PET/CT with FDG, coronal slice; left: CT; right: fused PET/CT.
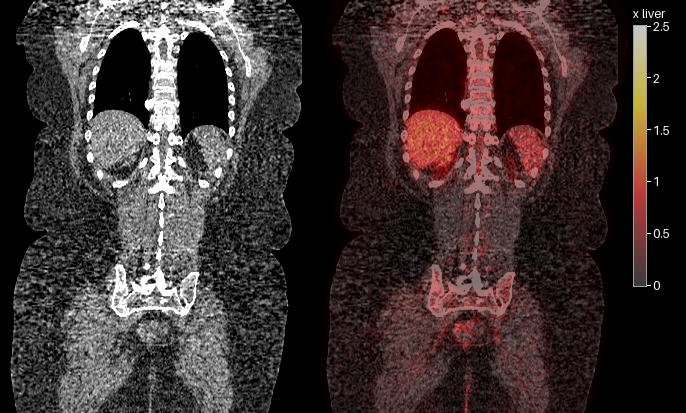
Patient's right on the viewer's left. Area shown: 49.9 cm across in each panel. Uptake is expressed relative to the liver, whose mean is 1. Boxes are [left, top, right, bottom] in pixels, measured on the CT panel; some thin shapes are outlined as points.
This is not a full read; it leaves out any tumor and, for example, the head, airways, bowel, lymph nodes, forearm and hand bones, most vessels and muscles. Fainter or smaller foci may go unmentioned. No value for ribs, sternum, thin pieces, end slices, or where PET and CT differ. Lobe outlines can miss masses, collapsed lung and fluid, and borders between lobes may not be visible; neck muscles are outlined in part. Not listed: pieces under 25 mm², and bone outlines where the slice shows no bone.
The plane lies in the back part of the trunk.
Right kidney: [122, 160, 132, 166]. Liver [91, 111, 145, 169]: here 1.0 times the whole liver's mean. The left lower lobe is at [178, 44, 228, 138], mean uptake 0.2 times the liver's. Right lower lobe [93, 50, 148, 128]: mean uptake 0.3 times the liver's. Left upper lobe at outline 191,34 201,34 207,38 219,54 221,62 192,43 184,43. The right upper lobe is at [105, 31, 144, 56], mean uptake 0.2 times the liver's. The spleen is at [194, 127, 224, 169], mean uptake 0.7 times the liver's. The left deep back muscles are at [164, 182, 201, 280] and [166, 1, 182, 31], mean uptake 0.2 times the liver's. Right deep back muscles [119, 182, 157, 276] and [141, 1, 159, 30]: mean uptake 0.2 times the liver's. The left gluteus maximus is at [178, 289, 229, 412], mean uptake 0.2 times the liver's. Right gluteus maximus [61, 284, 128, 412]: mean uptake 0.2 times the liver's. Right gluteus medius [104, 268, 114, 293]: mean uptake 0.2 times the liver's. Left ilium, [180, 271, 198, 314], mean uptake 0.5 times the liver's. Right ilium, [112, 264, 127, 315], mean uptake 0.5 times the liver's. The sacrum is at [123, 268, 182, 315], mean uptake 0.4 times the liver's. The left scapula is at outline 225,0 232,0 225,15 237,35 238,44 243,55 248,59 249,75 246,74 244,59 230,26 218,12 212,9 202,11 199,8 201,6 207,9 214,9 221,6, mean uptake 0.3 times the liver's. Right scapula outline 96,15 96,17 95,18 95,20 94,20 93,21 93,22 92,23 92,25 91,26 91,28 90,29 90,34 89,35 89,39 87,41 87,43 86,44 86,46 85,47 85,49 83,51 83,52 81,52 81,51 80,50 80,41 82,39 82,37 84,37 85,36 85,35 87,35 89,33 89,32 90,31 90,29 91,28 91,25 92,24 92,22 94,20 94,18 and [99, 0, 112, 11] and [121, 0, 128, 2]: mean uptake 0.3 times the liver's. Vertebrae (parts of 17 levels), [161, 3, 165, 8] and [161, 15, 164, 21] and [158, 25, 168, 33] and [149, 31, 178, 41] and [167, 42, 171, 59] and [154, 44, 159, 61] and [153, 62, 173, 75] and [153, 76, 174, 88] and [152, 89, 175, 103] and [154, 104, 175, 116] and [154, 119, 173, 129] and [153, 133, 158, 144] and [168, 135, 174, 144] and [151, 148, 158, 172] and [165, 149, 174, 170] and [147, 167, 154, 179] and outline 169,167 181,179 169,179 167,182 168,192 162,188 154,192 154,185 158,182 158,176 165,176 166,179 and [169, 186, 174, 192] and [147, 187, 151, 192] and [158, 193, 163, 208] and [159, 212, 162, 226] and [158, 231, 162, 244] and [156, 249, 160, 260] and [144, 264, 148, 267], mean uptake 0.6 times the liver's. Right ribs at outline 130,21 138,22 139,24 135,27 124,27 113,34 111,37 108,37 108,35 111,34 116,28 and [141, 32, 146, 39] and [148, 44, 153, 52] and [97, 50, 104, 58] and [151, 59, 153, 65] and [93, 66, 97, 74] and [89, 82, 95, 88] and [88, 95, 93, 102] and [145, 103, 151, 107] and [87, 111, 91, 121] and [151, 116, 153, 122] and [84, 130, 90, 141] and [147, 133, 151, 140] and [87, 152, 92, 162] and [140, 158, 146, 167] and [96, 170, 101, 179] and [112, 182, 125, 186]. The left ribs are at outline 193,21 199,22 206,28 208,28 212,32 213,36 207,31 191,25 190,22 and [180, 32, 186, 39] and [173, 45, 178, 52] and [220, 51, 227, 61] and [172, 59, 176, 65] and [226, 67, 231, 75] and [228, 82, 234, 90] and [229, 95, 234, 104] and [175, 101, 178, 106] and [229, 111, 234, 119] and [175, 116, 178, 122] and [229, 126, 234, 135] and [175, 136, 181, 144] and [227, 149, 231, 157] and [175, 157, 184, 166] and [216, 168, 220, 176] and [199, 180, 207, 186].